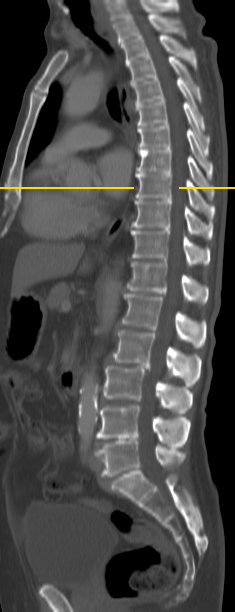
Sagittal CT along the spine; the yellow line, broken over the vertebra, marks the level of the next picture.
The line runs through the body of T9.
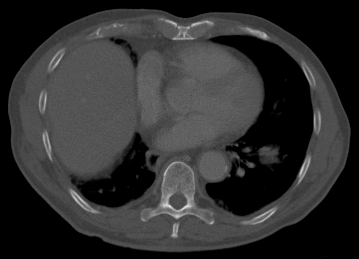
Transverse CT slice, bone window.
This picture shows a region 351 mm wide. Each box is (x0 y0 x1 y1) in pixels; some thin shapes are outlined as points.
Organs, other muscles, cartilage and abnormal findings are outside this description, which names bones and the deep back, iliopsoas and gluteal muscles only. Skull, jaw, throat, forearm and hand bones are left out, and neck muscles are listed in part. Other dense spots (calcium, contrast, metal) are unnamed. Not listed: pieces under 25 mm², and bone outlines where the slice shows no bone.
Labeled structures:
- Part of T8: (173 224 178 235)
- T9: (140 161 213 223)
- Left rib 6: (302 63 315 88)
- Left rib 7: (314 110 319 134)
- Left rib 8: (294 155 310 188)
- Left rib 9: (240 207 276 223)
- Right rib 5: (88 30 101 38)
- Right rib 6: (48 49 64 72)
- Right rib 7: (39 92 45 114)
- Right rib 8: (43 132 51 162)
- Right rib 9: (69 189 101 212)
- Sternum: (170 25 196 39)
- Left paraspinal muscles: (182 218 230 239)
- Right paraspinal muscles: (120 215 170 235)